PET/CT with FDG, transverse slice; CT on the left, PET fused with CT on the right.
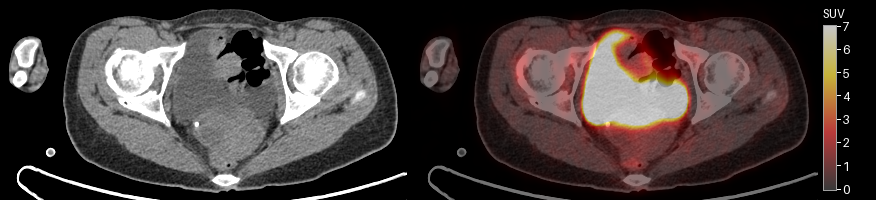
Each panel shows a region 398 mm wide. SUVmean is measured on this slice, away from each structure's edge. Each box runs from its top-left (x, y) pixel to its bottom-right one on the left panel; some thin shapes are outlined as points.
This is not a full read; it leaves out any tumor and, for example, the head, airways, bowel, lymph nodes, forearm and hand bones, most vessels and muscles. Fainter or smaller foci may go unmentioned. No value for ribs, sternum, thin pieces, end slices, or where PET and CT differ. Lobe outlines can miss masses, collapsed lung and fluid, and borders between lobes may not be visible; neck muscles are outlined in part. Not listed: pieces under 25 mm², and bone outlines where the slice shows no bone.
Pelvis.
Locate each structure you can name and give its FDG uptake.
The urinary bladder is at (172, 46) to (212, 117), peak above SUV 7, the top of the scale. Left femoral artery at (288, 29) to (294, 37). The right external iliac or femoral artery is at (160, 30) to (167, 37). The left femoral vein is at (279, 32) to (288, 40). Right external iliac or femoral vein at (166, 33) to (174, 43). The left gluteus maximus is at outline (354, 107) (362, 109) (364, 114) (333, 142) (265, 171) (252, 171) (249, 166) (285, 130) (333, 117), SUVmean 0.5. The right gluteus maximus is at outline (92, 107) (161, 130) (193, 154) (201, 169) (198, 173) (189, 173) (135, 153) (95, 120), SUVmean 0.6. Right gluteus medius, (78, 46) to (104, 108), SUVmean 0.5. The right gluteus minimus is at outline (97, 63) (102, 80) (116, 101) (114, 103) (106, 100) (95, 85) (95, 66). The left iliopsoas is at (292, 29) to (324, 49), SUVmean 0.6. The right iliopsoas is at (128, 24) to (161, 46), SUVmean 0.7. Left hip bone around the acetabulum, outline (264, 40) (297, 52) (286, 69) (286, 79) (293, 89) (317, 95) (320, 99) (283, 124) (281, 119) (286, 111) (283, 77) (276, 62) (266, 55), SUVmean 0.8. The right hip bone around the acetabulum is at outline (184, 42) (183, 55) (172, 63) (160, 100) (168, 124) (121, 104) (121, 95) (145, 88) (150, 81) (150, 72) (157, 70) (147, 67) (144, 58) (147, 51), SUVmean 1.0. The coccyx or lowest sacrum is at (213, 175) to (237, 185). Left femur, (293, 51) to (341, 96) and (353, 89) to (364, 102), SUVmean 0.4. Right femur, (104, 48) to (155, 96), SUVmean 0.7.
On PET there is increased uptake at (171, 31) to (273, 127), in or next to the urinary bladder (peak above SUV 7, the top of the scale).
Further areas of uptake in the abdomen or pelvis: (251, 86) to (276, 120); peak above SUV 7, the top of the scale.